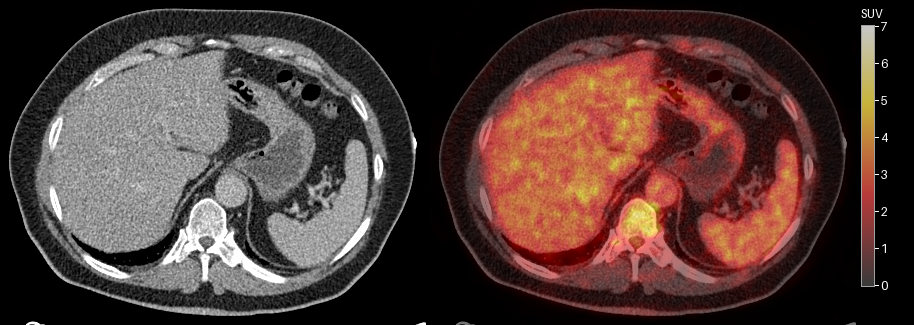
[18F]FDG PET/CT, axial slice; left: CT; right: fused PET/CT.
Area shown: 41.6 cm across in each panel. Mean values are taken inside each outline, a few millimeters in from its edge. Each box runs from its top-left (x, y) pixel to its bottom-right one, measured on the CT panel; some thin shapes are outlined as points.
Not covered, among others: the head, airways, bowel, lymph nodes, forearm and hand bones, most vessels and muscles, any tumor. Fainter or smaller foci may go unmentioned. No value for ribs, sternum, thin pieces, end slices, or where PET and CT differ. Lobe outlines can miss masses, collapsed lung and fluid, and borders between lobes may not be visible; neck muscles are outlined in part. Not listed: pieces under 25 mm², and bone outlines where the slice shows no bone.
Lower chest and upper abdomen.
| Structure | Location | Uptake |
|---|---|---|
| liver | (54, 51) to (232, 251) | SUVmean 3.2 |
| left lower lobe | (247, 245) to (253, 256) | - |
| right lower lobe | outline (171, 232) (169, 244) (156, 259) (129, 267) (105, 262) (80, 244) (105, 254) (124, 254) (155, 246) | - |
| spleen | (267, 140) to (367, 267) | SUVmean 3.1 |
| stomach | (228, 77) to (315, 202) | SUVmean 1.8 |
| aorta | (214, 175) to (247, 207) | SUVmean 2.9 |
| inferior vena cava | (182, 172) to (190, 182) | - |
| portal and splenic vein | (310, 189) to (327, 205) and (296, 209) to (304, 217) | - |
| left deep back muscles | (210, 260) to (263, 293) | SUVmean 1.0 |
| right deep back muscles | (150, 257) to (199, 288) | SUVmean 1.0 |
| vertebrae (parts of two levels) | (177, 198) to (236, 265) and (200, 254) to (209, 274) | SUVmean 4.3 |
| right ribs | (88, 74) to (101, 87) and (50, 118) to (61, 148) and (51, 189) to (61, 220) and (162, 231) to (186, 264) and outline (85, 257) (93, 258) (103, 265) (112, 266) (129, 276) (117, 277) (103, 273) (93, 267) | - |
| left ribs | (351, 95) to (367, 119) and (374, 155) to (381, 179) and (331, 220) to (367, 262) and outline (229, 233) (232, 234) (236, 247) (248, 260) (259, 268) (278, 275) (283, 281) (268, 281) (238, 263) (235, 254) (225, 242) | - |